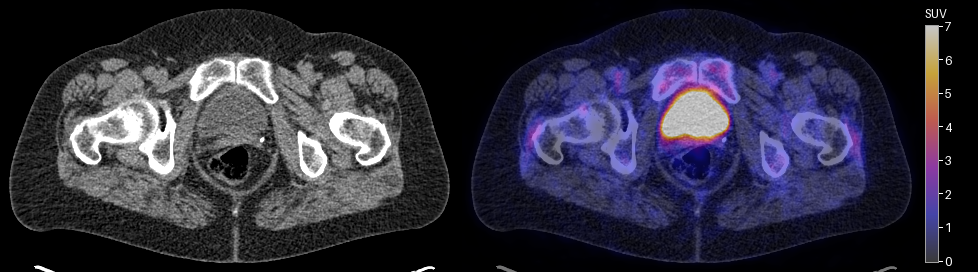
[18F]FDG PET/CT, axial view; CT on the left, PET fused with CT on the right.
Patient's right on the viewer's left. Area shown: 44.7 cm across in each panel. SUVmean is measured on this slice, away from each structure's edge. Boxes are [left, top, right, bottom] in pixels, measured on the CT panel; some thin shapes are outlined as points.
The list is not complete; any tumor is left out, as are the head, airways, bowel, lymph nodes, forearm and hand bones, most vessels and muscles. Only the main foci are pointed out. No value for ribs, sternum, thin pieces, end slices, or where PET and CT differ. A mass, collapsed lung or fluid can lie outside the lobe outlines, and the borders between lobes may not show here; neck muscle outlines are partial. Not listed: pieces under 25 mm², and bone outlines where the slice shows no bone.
The slice passes through the pelvis.
| Structure | Location | Uptake |
|---|---|---|
| urinary bladder | [197, 85, 266, 136] | peak above SUV 7, the top of the scale |
| right femoral artery | [143, 67, 155, 76] | - |
| right femoral vein | [154, 71, 166, 81] | - |
| left gluteus maximus | [259, 164, 399, 229] | SUVmean 0.7 |
| right gluteus maximus | [63, 164, 209, 226] | SUVmean 0.6 |
| left iliopsoas | [322, 76, 355, 106] | SUVmean 0.9 |
| right iliopsoas | [110, 70, 142, 98] | SUVmean 0.8 |
| left pubic bone | [237, 59, 278, 103] | SUVmean 2.1 |
| left ischium | [297, 131, 326, 178] | SUVmean 1.5 |
| right acetabulum and ischium | [140, 101, 175, 173] | SUVmean 1.2 |
| right pubic bone | [190, 59, 233, 101] | SUVmean 2.1 |
| left femur | [328, 110, 390, 165] | SUVmean 0.9 |
| right femur | [70, 98, 158, 164] | SUVmean 0.9 |